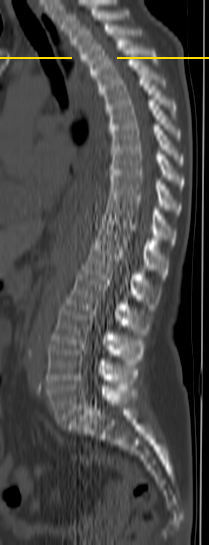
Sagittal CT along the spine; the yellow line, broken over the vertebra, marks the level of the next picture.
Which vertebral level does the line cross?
The line runs through the body of T4.
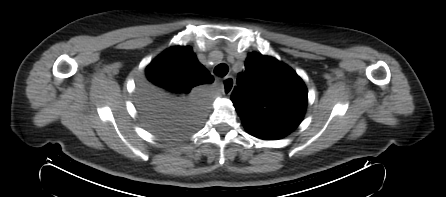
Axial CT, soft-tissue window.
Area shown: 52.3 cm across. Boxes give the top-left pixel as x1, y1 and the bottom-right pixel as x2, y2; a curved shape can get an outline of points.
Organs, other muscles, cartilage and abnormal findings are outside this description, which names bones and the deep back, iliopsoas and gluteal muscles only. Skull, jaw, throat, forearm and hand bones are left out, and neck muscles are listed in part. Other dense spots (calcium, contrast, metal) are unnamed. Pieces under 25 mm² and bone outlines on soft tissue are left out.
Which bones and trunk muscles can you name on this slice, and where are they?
Structures:
Part of T3: x1=216 y1=99 x2=231 y2=104
T4: x1=211 y1=103 x2=235 y2=126 and x1=215 y1=134 x2=235 y2=162
Part of T5: x1=194 y1=129 x2=218 y2=145 and x1=234 y1=137 x2=251 y2=147 and x1=226 y1=130 x2=235 y2=137
Left rib 1: x1=259 y1=42 x2=279 y2=59
Left rib 2: x1=297 y1=69 x2=307 y2=81
Left rib 3: x1=308 y1=91 x2=313 y2=104
Left rib 4: x1=300 y1=118 x2=310 y2=131
Left rib 5: outline 238,124 243,132 257,141 287,140 287,142 279,147 259,147 238,132 236,128
Right rib 1: x1=170 y1=32 x2=186 y2=44
Right rib 2: x1=139 y1=57 x2=150 y2=69
Right rib 3: x1=128 y1=81 x2=133 y2=92
Right rib 4: x1=127 y1=103 x2=135 y2=118
Right rib 5: x1=137 y1=129 x2=153 y2=142 and x1=195 y1=124 x2=208 y2=137
Sternum: x1=198 y1=25 x2=244 y2=41
Left clavicle: x1=237 y1=35 x2=252 y2=51
Right clavicle: x1=195 y1=33 x2=206 y2=49
Left humerus: x1=366 y1=60 x2=389 y2=84
Right humerus: x1=53 y1=54 x2=77 y2=77
Left scapula: outline 338,102 348,104 345,111 341,114 335,114 315,138 291,154 295,147 305,143 325,125
Right scapula: outline 104,105 109,107 120,133 132,145 145,153 146,158 133,151 120,137 110,120 101,118 97,108
Left paraspinal muscles: x1=225 y1=144 x2=250 y2=161
Right paraspinal muscles: x1=190 y1=143 x2=217 y2=163